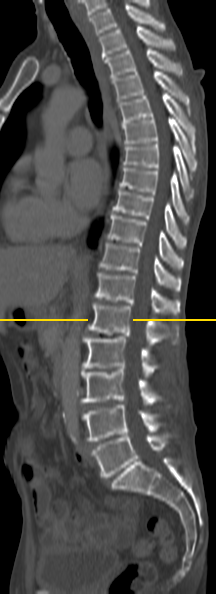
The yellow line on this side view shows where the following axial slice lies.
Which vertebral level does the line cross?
The slice is at L1.
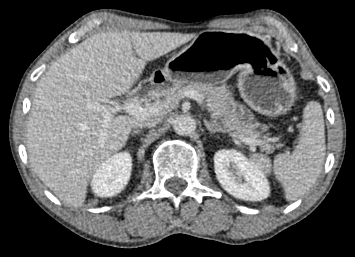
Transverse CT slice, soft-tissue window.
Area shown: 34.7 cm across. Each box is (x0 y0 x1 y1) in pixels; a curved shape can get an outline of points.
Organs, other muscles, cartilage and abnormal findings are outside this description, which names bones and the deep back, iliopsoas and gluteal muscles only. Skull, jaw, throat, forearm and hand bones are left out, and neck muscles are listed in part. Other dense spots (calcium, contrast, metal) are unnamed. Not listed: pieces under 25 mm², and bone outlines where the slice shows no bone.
On this slice:
- L1: (139 140 219 205)
- Left rib 8: (317 77 329 91)
- Left rib 9: (328 109 333 122)
- Left rib 10: (325 154 333 171)
- Left rib 11: (285 200 299 211)
- Left rib 12: (240 206 258 213)
- Right rib 8: (31 66 44 79)
- Right rib 9: (23 98 28 111)
- Right rib 10: (19 144 25 162)
- Right rib 11: (45 191 59 204)
- Right rib 12: (88 206 109 211)
- Left paraspinal muscles: (183 198 269 234)
- Right paraspinal muscles: (82 201 172 236)
- Left psoas muscle: (203 168 207 177)
- Right psoas muscle: (142 169 149 182)